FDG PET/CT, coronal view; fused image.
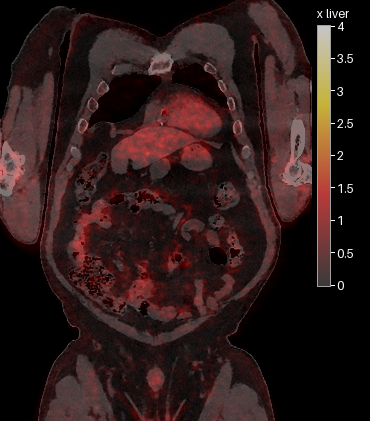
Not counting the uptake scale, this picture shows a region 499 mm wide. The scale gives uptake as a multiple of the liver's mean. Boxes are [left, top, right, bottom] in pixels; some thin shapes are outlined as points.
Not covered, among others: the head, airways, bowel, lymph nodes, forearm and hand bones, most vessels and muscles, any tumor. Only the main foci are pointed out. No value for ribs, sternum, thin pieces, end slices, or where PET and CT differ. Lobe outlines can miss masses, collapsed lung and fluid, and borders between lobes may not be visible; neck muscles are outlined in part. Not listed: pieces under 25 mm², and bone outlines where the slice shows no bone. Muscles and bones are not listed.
The plane lies in the front part of the trunk.
Structures:
- Liver: [110, 126, 195, 173]; mean uptake on this slice 0.9 times the whole liver's mean
- Right middle lobe: [89, 94, 148, 125]; mean uptake 0.1 times the liver's
- Left upper lobe: [172, 64, 226, 105]; mean uptake 0.1 times the liver's
- Right upper lobe: [100, 74, 160, 98]; mean uptake 0.1 times the liver's
- Stomach: [180, 144, 211, 170] and [149, 157, 169, 178]; mean uptake 0.5 times the liver's
- Right atrium: [145, 106, 154, 118]
- Right ventricle: [165, 96, 218, 135]; mean uptake 0.9 times the liver's